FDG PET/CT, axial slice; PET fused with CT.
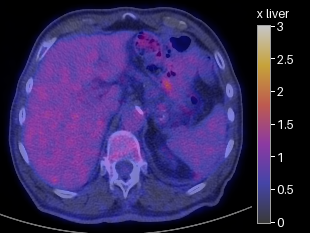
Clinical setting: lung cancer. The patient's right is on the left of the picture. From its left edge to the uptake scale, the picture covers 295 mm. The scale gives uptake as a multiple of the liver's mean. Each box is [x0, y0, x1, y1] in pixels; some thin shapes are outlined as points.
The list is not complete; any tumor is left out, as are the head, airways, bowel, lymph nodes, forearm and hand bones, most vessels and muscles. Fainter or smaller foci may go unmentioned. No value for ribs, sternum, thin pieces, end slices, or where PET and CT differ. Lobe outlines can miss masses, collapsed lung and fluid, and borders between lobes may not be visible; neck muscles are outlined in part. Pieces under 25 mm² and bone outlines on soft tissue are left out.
Abdominal level.
Outlined structures:
- Right adrenal gland: [104, 120, 107, 129]
- Liver: [25, 30, 135, 188]; here 1.0 times the whole liver's mean
- Pancreas: outline 131,71 139,72 151,81 160,94 158,101 154,101 149,97 143,81 and [157, 103, 162, 112]
- Spleen: [167, 104, 225, 172]; mean uptake 0.8 times the liver's
- Stomach: [165, 51, 194, 107]; mean uptake 0.9 times the liver's
- Aorta: [121, 104, 146, 129]; mean uptake 0.9 times the liver's
- Inferior vena cava: [101, 107, 115, 119]
- Portal and splenic vein: [81, 88, 102, 98]
- Left deep back muscles: [130, 183, 179, 208]; mean uptake 0.3 times the liver's
- Right deep back muscles: [73, 183, 120, 210]; mean uptake 0.4 times the liver's
- Vertebrae (parts of two levels): [106, 131, 141, 188] and [114, 178, 136, 196]; mean uptake 1.0 times the liver's
- Right ribs: [37, 43, 49, 60] and [26, 79, 31, 93] and [19, 108, 24, 123] and [19, 143, 28, 162] and [101, 163, 104, 173] and [54, 188, 76, 197]
- Left ribs: [215, 53, 224, 69] and [226, 85, 232, 97] and [228, 108, 233, 121] and [225, 140, 233, 156] and [141, 163, 146, 172] and [187, 183, 205, 194]